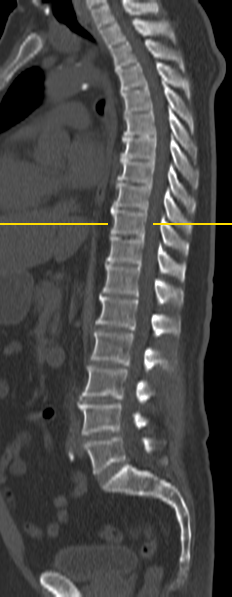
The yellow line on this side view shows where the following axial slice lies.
The line runs through the body of T10.
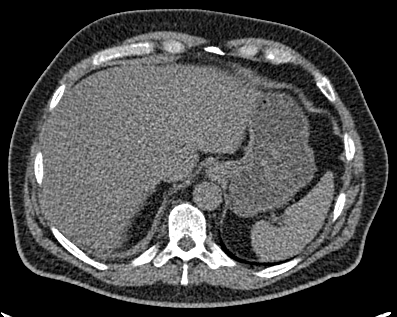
CT, axial slice, soft-tissue window.
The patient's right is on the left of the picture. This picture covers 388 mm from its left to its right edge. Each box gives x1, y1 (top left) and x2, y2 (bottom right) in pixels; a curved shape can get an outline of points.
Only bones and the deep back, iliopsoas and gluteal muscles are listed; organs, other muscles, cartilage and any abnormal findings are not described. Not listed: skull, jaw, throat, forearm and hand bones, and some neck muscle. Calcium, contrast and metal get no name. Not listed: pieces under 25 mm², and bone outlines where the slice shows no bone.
[{"structure": "part of T9", "location": "x1=181 y1=266 x2=187 y2=283"}, {"structure": "T10 vertebra", "location": "x1=154 y1=204 x2=219 y2=268"}, {"structure": "left 6th rib", "location": "x1=317 y1=81 x2=333 y2=99"}, {"structure": "left 7th rib", "location": "x1=345 y1=133 x2=353 y2=159"}, {"structure": "left 8th rib", "location": "x1=335 y1=193 x2=345 y2=217"}, {"structure": "left 9th rib", "location": "x1=257 y1=260 x2=299 y2=276"}, {"structure": "left 10th rib", "location": "x1=208 y1=241 x2=234 y2=266"}, {"structure": "right 7th rib", "location": "x1=51 y1=84 x2=63 y2=106"}, {"structure": "right 8th rib", "location": "x1=35 y1=152 x2=42 y2=182"}, {"structure": "right 9th rib", "location": "outline 52,227 69,243 73,244 84,257 94,263 103,264 105,268 98,268 75,256 55,237"}, {"structure": "right 10th rib", "location": "x1=132 y1=245 x2=158 y2=265"}, {"structure": "left deep back muscles", "location": "x1=189 y1=263 x2=248 y2=286"}, {"structure": "right deep back muscles", "location": "x1=120 y1=261 x2=180 y2=282"}]